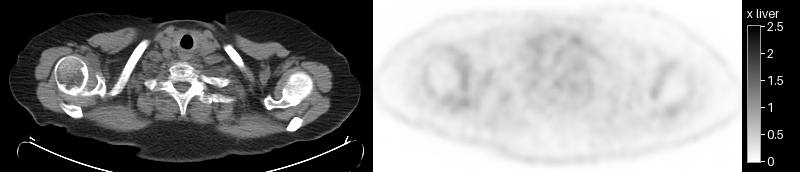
18F-FDG PET/CT, axial slice; CT on the left, PET in inverted gray scale on the right.
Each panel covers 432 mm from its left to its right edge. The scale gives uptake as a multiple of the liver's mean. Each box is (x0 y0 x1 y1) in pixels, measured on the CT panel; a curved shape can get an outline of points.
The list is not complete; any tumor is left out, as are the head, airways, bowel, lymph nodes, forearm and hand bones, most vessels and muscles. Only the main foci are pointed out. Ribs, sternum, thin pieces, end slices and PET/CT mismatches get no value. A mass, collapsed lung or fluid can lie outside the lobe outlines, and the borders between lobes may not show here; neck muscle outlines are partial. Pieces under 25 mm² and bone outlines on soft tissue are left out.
Lower neck and top of the chest.
Left deep back muscles (188 99 208 118): mean uptake 0.4 times the liver's. The right deep back muscles are at (155 93 176 115), mean uptake 0.4 times the liver's. The left clavicle is at (226 47 243 67). The right clavicle is at outline 144,42 145,46 120,90 113,96 103,98 117,82 134,51. Left humerus (285 71 313 100): mean uptake 0.2 times the liver's. Right humerus, (55 56 88 93), mean uptake 0.2 times the liver's. Left scapula (264 86 301 108) and (288 117 303 131): mean uptake 0.2 times the liver's. The right scapula is at (65 74 105 100) and (62 103 81 116). The vertebrae (parts of three levels) are at (169 63 194 80) and outline 194,77 205,88 188,100 183,115 178,102 168,91 155,91 151,88 155,82 169,82 177,92 183,94 192,85 188,79 and (200 93 211 103), mean uptake 0.5 times the liver's. Right rib at (145 81 154 86). Left ribs: (204 77 227 87) and (212 96 230 101).